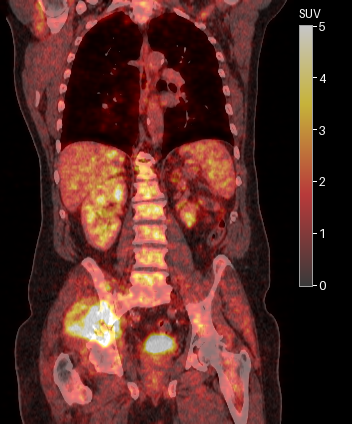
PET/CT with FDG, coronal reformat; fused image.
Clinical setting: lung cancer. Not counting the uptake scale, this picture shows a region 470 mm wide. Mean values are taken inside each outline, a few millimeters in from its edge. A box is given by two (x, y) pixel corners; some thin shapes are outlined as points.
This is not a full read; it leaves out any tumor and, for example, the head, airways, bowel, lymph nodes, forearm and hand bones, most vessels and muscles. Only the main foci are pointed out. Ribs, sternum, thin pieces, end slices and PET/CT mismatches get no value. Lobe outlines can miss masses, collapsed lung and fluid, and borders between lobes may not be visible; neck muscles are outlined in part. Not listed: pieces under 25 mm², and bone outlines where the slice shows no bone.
The plane lies in the middle of the trunk.
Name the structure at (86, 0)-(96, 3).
Right clavicle.
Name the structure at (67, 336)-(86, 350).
Right gluteus minimus, SUVmean about 1.5.
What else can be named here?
Right scapula: (47, 8)-(67, 33) and (76, 0)-(85, 14) and (35, 90)-(39, 104); SUVmean about 1.5
Right humerus: (38, 0)-(67, 16); SUVmean about 0.6
Pancreas: (182, 171)-(195, 179)
Left inferior pubic (ischiopubic) ramus: (168, 379)-(175, 397)
Right lower lobe: (61, 69)-(139, 155); SUVmean about 0.5
Right upper lobe: (68, 13)-(141, 85); SUVmean about 0.4
Left ribs: (176, 9)-(187, 18) and (195, 23)-(205, 29) and (208, 38)-(215, 44) and (216, 53)-(222, 61) and (218, 69)-(223, 76) and (223, 86)-(228, 95) and (225, 105)-(231, 113) and (230, 124)-(236, 134) and (234, 146)-(238, 158) and (237, 176)-(240, 185) and (231, 212)-(236, 217)
Right ribs: (107, 0)-(128, 10) and (85, 21)-(95, 27) and (75, 38)-(81, 44) and (68, 54)-(73, 63) and (63, 69)-(69, 78) and (60, 84)-(64, 93) and (58, 101)-(64, 112) and (57, 120)-(61, 130) and (56, 141)-(60, 153) and (54, 173)-(58, 183) and (60, 210)-(64, 217)
Right gluteus medius: (46, 265)-(90, 355); SUVmean about 1.1
Right psoas: (117, 206)-(131, 269); SUVmean about 1.1
Right ilium and acetabulum: (82, 257)-(122, 376); SUVmean about 1.6 outside the focus
Liver: (58, 141)-(123, 211); SUVmean about 2.2
Right iliopsoas: (106, 276)-(110, 282)
Left kidney: (180, 204)-(194, 224)
Right adrenal gland: (121, 167)-(123, 172)
Left lower lobe: (162, 84)-(233, 157) and (159, 83)-(163, 87); SUVmean about 0.4
Left upper lobe: (148, 15)-(220, 95); SUVmean about 0.4
Left gluteus medius: (220, 266)-(252, 344); SUVmean about 1.3
Left humerus: (223, 0)-(237, 5)
Sacrum: (112, 289)-(169, 316); SUVmean about 2.0
Left gluteus minimus: outline (215, 298) (219, 298) (221, 302) (222, 318) (235, 334) (238, 341) (237, 346) (234, 346) (230, 340) (218, 331) (210, 314) (210, 306); SUVmean about 1.3
Left ilium and acetabulum: outline (218, 255) (227, 257) (233, 266) (229, 264) (225, 266) (214, 291) (209, 311) (211, 324) (222, 337) (219, 342) (207, 342) (193, 351) (197, 361) (200, 361) (199, 358) (205, 364) (205, 369) (196, 369) (195, 367) (185, 369) (185, 360) (187, 359) (190, 340) (192, 339) (192, 323) (188, 316) (187, 306) (188, 304) (196, 304) (208, 294) (214, 282) (213, 261); SUVmean about 1.6
Left iliopsoas: (166, 212)-(211, 301); SUVmean about 1.0
Left femur: (198, 340)-(250, 423); SUVmean about 1.2
Right kidney: (82, 178)-(126, 249); SUVmean about 2.7
Spleen: (179, 139)-(234, 198); SUVmean about 2.2
Right femur: (53, 353)-(90, 404) and (88, 349)-(101, 365); SUVmean about 1.1
Vertebrae (parts of 9 levels): (131, 0)-(151, 14) and (135, 15)-(147, 23) and (136, 154)-(152, 162) and (136, 161)-(154, 179) and (132, 182)-(162, 200) and (133, 201)-(165, 220) and (132, 225)-(166, 243) and (133, 248)-(166, 267) and (131, 272)-(169, 290); SUVmean about 2.8
Urinary bladder: (146, 340)-(171, 352); peak over SUV 5, where the scale ends
Aorta: (147, 99)-(163, 147) and (148, 53)-(162, 70); SUVmean about 1.3
Pulmonary artery: (163, 69)-(183, 85); SUVmean about 1.6
Right inferior pubic (ischiopubic) ramus and ischium: (127, 383)-(138, 399)
On PET there is increased uptake at (98, 197)-(102, 202) and (115, 189)-(120, 200), in or next to the right kidney (brightest of these: peak over SUV 5, where the scale ends).
An area of increased uptake lies at the edge of the right hip bone, covering (68, 300)-(119, 346); peak over SUV 5, where the scale ends.
Further areas of uptake in the abdomen or pelvis: (114, 334)-(117, 337); peak SUV 4.5 in this picture.